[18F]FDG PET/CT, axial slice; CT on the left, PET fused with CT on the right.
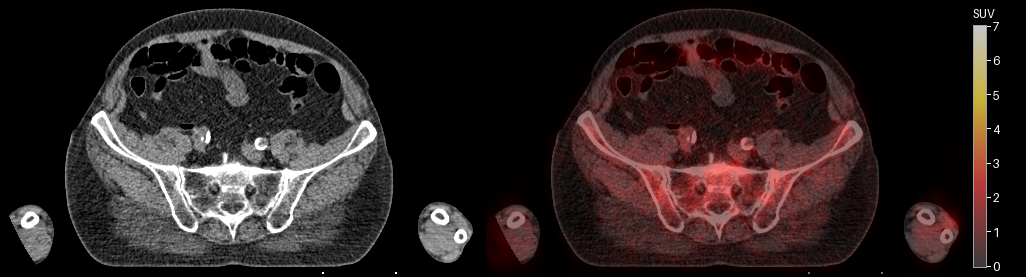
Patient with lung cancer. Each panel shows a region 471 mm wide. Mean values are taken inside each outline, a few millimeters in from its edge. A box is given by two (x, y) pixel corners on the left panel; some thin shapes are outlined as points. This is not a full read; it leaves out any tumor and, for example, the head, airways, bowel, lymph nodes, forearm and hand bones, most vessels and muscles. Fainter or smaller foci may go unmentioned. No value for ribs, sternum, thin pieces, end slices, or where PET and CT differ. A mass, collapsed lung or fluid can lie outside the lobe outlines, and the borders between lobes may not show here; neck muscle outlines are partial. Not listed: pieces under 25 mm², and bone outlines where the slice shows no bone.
The slice passes through the pelvis.
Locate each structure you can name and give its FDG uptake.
| Structure | Location | Uptake |
|---|---|---|
| left iliac artery | (255, 137)-(268, 149) | - |
| right iliac artery | (192, 126)-(208, 139) | - |
| left iliac vein | (241, 143)-(262, 162) | - |
| right iliac vein | (193, 140)-(203, 152) | - |
| left deep back muscles | (240, 222)-(263, 241) | SUVmean 0.8 |
| right deep back muscles | (201, 220)-(226, 242) | SUVmean 0.8 |
| left gluteus maximus | (281, 208)-(343, 246) | SUVmean 0.7 |
| right gluteus maximus | (109, 196)-(183, 249) | SUVmean 0.6 |
| left gluteus medius | (298, 146)-(373, 213) | SUVmean 0.8 |
| right gluteus medius | outline (90, 142) (146, 177) (162, 194) (162, 206) (144, 206) (117, 185) (101, 178) (90, 161) | SUVmean 1.0 |
| right gluteus minimus | (95, 133)-(132, 164) | - |
| left iliopsoas | (270, 125)-(356, 167) | SUVmean 0.8 |
| right iliopsoas | (113, 122)-(189, 162) | SUVmean 0.9 |
| left ilium | outline (363, 120) (373, 125) (376, 130) (374, 138) (362, 149) (341, 156) (310, 176) (292, 208) (288, 226) (279, 232) (270, 232) (267, 217) (283, 190) (286, 171) (306, 170) (333, 159) (346, 149) | SUVmean 1.4 |
| right ilium | outline (100, 111) (105, 111) (112, 129) (133, 153) (161, 165) (177, 166) (185, 193) (183, 198) (194, 217) (192, 219) (197, 222) (196, 230) (184, 230) (173, 218) (160, 182) (146, 165) (113, 149) (104, 139) (92, 122) (93, 116) | SUVmean 1.7 |
| sacrum | (180, 154)-(285, 236) | SUVmean 1.7 |